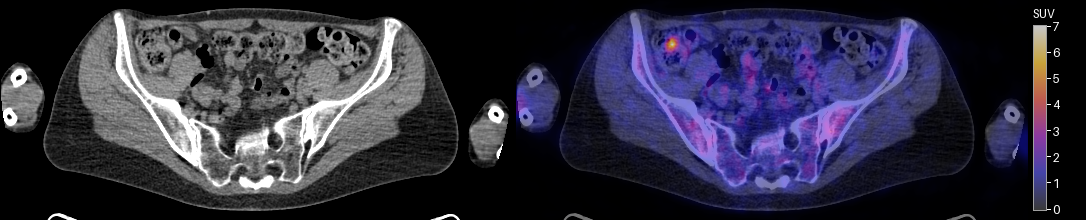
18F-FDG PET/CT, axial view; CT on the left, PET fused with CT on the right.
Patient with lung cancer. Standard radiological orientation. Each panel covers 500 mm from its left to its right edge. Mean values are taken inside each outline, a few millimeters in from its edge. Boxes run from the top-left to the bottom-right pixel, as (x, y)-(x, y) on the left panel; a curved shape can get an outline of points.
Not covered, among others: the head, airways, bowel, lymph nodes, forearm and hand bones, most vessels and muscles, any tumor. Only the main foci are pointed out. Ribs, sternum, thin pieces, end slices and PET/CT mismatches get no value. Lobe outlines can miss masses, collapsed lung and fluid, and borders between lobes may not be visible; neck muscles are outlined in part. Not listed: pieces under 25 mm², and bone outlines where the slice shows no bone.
Pelvis.
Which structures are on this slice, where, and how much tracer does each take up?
Left iliac vein at (298, 81)-(311, 96). Left deep back muscles: (274, 184)-(283, 191). Right deep back muscles at (226, 183)-(247, 191). The left gluteus maximus is at outline (388, 123) (396, 127) (391, 136) (349, 154) (316, 180) (306, 182) (306, 174) (338, 141), SUVmean about 0.7. The right gluteus maximus is at outline (95, 117) (128, 129) (147, 143) (163, 147) (193, 164) (213, 188) (206, 190) (153, 154) (104, 136) (95, 130) (92, 123), SUVmean about 0.6. The left gluteus medius is at outline (411, 44) (419, 51) (422, 60) (422, 86) (416, 102) (399, 113) (369, 120) (337, 139) (329, 139) (334, 127) (346, 115) (369, 98) (387, 91) (403, 77) (406, 49), SUVmean about 0.7. Right gluteus medius, outline (92, 40) (97, 41) (97, 62) (103, 76) (123, 100) (136, 107) (157, 127) (163, 137) (162, 145) (147, 142) (131, 126) (107, 119) (87, 105) (81, 94) (80, 66) (84, 47), SUVmean about 0.8. The left gluteus minimus is at outline (397, 38) (402, 40) (404, 62) (396, 82) (382, 93) (358, 102) (391, 73). Right gluteus minimus, outline (109, 27) (113, 29) (114, 70) (133, 92) (139, 105) (121, 94) (101, 70) (101, 43), SUVmean about 1.0. The left iliopsoas is at (304, 60)-(376, 99) and (377, 38)-(382, 54), SUVmean about 1.1. Right iliopsoas, (134, 54)-(196, 97), SUVmean about 1.3. Left ilium outline (388, 18) (400, 23) (391, 44) (390, 73) (373, 90) (345, 109) (322, 145) (308, 157) (311, 141) (304, 142) (306, 112) (320, 101) (348, 97) (372, 76) (385, 39) (385, 20): SUVmean about 2.0. The right ilium is at outline (118, 12) (122, 15) (134, 74) (151, 94) (179, 104) (180, 113) (187, 118) (194, 134) (196, 163) (189, 162) (174, 150) (149, 109) (118, 74) (118, 35) (114, 17), SUVmean about 1.9. The sacrum is at (191, 112)-(307, 188), SUVmean about 1.6.
There is also increased uptake at (151, 38)-(159, 48) (peak SUV 6.8 in this picture), outside the named organs.